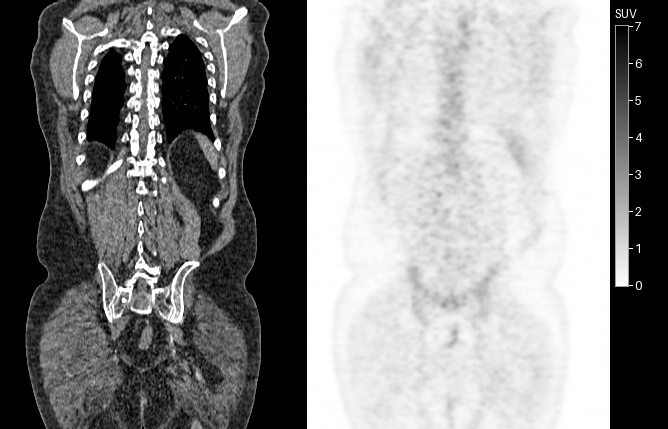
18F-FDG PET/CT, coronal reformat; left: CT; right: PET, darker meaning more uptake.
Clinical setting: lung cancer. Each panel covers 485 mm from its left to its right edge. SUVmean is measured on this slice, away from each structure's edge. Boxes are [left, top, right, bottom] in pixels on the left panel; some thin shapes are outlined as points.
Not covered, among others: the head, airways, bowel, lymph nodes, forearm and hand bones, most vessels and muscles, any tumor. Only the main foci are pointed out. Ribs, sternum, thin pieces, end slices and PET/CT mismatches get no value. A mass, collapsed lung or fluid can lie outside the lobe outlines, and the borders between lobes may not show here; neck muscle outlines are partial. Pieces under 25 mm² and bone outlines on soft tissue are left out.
The plane lies in the back part of the trunk.
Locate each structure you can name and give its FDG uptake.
| Structure | Location | Uptake |
|---|---|---|
| lower lobe of the left lung | [161, 36, 212, 141] | mean SUV 0.7 |
| lower lobe of the right lung | [87, 51, 125, 147] | mean SUV 0.6 |
| spleen | [197, 135, 217, 169] | mean SUV 1.7 |
| left paraspinal muscles | [144, 184, 186, 267] and [152, 6, 170, 33] | mean SUV 1.0 |
| right paraspinal muscles | [89, 169, 137, 278] and [126, 9, 145, 38] | mean SUV 0.9 |
| left gluteus maximus | [171, 294, 243, 424] | mean SUV 0.7 |
| right gluteus maximus | [45, 281, 119, 422] | mean SUV 0.7 |
| left gluteus medius | [185, 274, 198, 308] | mean SUV 0.7 |
| right gluteus medius | [94, 272, 98, 282] | - |
| left iliac bone | [171, 260, 198, 321] | mean SUV 1.6 |
| right iliac bone | [98, 262, 116, 319] | mean SUV 1.6 |
| sacrum | [130, 287, 172, 319] and outline 136,272 154,279 156,276 154,274 156,272 159,272 159,274 153,286 150,286 148,282 144,282 144,277 138,274 134,282 131,283 132,289 129,301 123,305 120,316 113,317 112,303 117,299 118,288 125,288 126,281 | mean SUV 1.4 |
| left scapula | outline 240,7 244,7 245,14 239,21 230,25 222,37 226,62 226,81 222,96 224,58 221,37 214,31 207,33 202,29 198,29 195,24 199,24 204,30 206,28 207,32 209,30 223,30 235,11 | mean SUV 1.2 |
| right scapula | outline 63,19 70,21 73,29 81,36 89,37 94,32 98,34 106,30 105,35 83,38 80,43 75,69 75,83 78,90 75,98 73,95 73,67 78,50 78,39 65,27 | - |
| vertebrae (parts of 16 levels) | [147, 7, 151, 14] and [147, 21, 151, 29] and [161, 26, 168, 36] and [141, 32, 156, 42] and [128, 39, 143, 55] and [150, 43, 160, 53] and [151, 52, 156, 65] and [134, 54, 139, 63] and [135, 69, 139, 85] and [148, 71, 153, 85] and [135, 84, 140, 98] and [147, 86, 154, 100] and [134, 101, 139, 111] and [147, 101, 153, 115] and [130, 116, 137, 134] and [149, 118, 153, 128] and [130, 131, 137, 154] and [147, 131, 154, 156] and [126, 155, 156, 175] and [126, 170, 131, 175] and [152, 172, 156, 179] and [162, 178, 164, 181] and [136, 182, 146, 192] and [152, 189, 156, 196] and [138, 202, 142, 213] and [138, 221, 142, 235] and [138, 242, 141, 252] and [135, 257, 156, 273] | mean SUV 1.5 |
| right ribs | outline 117,39 125,39 127,41 127,46 114,46 112,44 104,50 98,51 94,55 95,49 97,49 100,45 108,45 and [125, 52, 132, 61] and [88, 60, 95, 70] and [128, 66, 133, 74] and [85, 75, 92, 83] and [130, 82, 133, 93] and [83, 92, 90, 102] and [127, 97, 133, 108] and [81, 109, 87, 121] and [126, 114, 130, 123] and [79, 133, 84, 143] and [122, 133, 128, 140] and [77, 155, 83, 164] and [107, 161, 120, 173] and [82, 180, 95, 188] | - |
| left ribs | [169, 28, 179, 35] and [197, 37, 206, 46] and [162, 41, 167, 50] and [204, 52, 211, 59] and [157, 56, 162, 63] and [207, 64, 214, 72] and [155, 69, 158, 78] and [208, 79, 214, 87] and [155, 84, 158, 93] and [210, 94, 215, 104] and [155, 97, 158, 108] and [210, 114, 215, 125] and [155, 114, 158, 125] and [157, 133, 161, 141] and [215, 139, 219, 149] and [159, 157, 164, 166] and [219, 169, 224, 177] and [213, 197, 217, 205] | - |